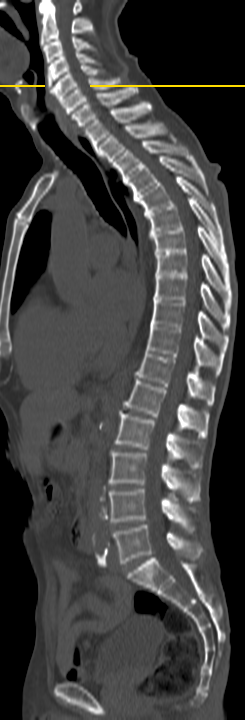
Sagittal CT along the spine; the yellow line, broken over the vertebra, marks the level of the next picture.
The slice is at C5.
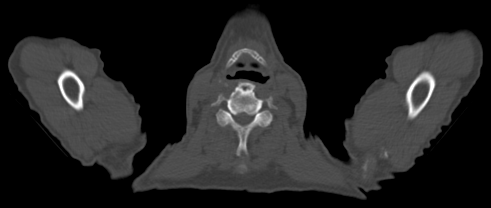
Transverse CT slice, bone window.
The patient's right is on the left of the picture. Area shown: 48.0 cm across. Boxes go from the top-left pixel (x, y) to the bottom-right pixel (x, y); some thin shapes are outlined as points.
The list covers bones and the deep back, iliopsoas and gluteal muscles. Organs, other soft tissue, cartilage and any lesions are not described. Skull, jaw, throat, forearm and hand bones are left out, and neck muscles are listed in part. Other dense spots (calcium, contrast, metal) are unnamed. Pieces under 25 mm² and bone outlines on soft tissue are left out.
C5 at (212, 83) to (262, 112) and (266, 97) to (276, 108). The part of C6 is at outline (229, 103) (237, 112) (231, 113) (231, 117) (243, 127) (253, 120) (255, 114) (251, 112) (258, 108) (256, 113) (267, 110) (271, 114) (271, 121) (266, 126) (258, 124) (248, 132) (246, 153) (243, 150) (237, 154) (238, 133) (229, 124) (223, 126) (217, 121) (218, 110) (231, 112). The left humerus is at (405, 70) to (435, 120). The right humerus is at (57, 69) to (84, 111). The left scapula is at (380, 151) to (387, 157). Left paraspinal muscles (part): (251, 136) to (276, 162). Right paraspinal muscles (part): (206, 134) to (233, 161).